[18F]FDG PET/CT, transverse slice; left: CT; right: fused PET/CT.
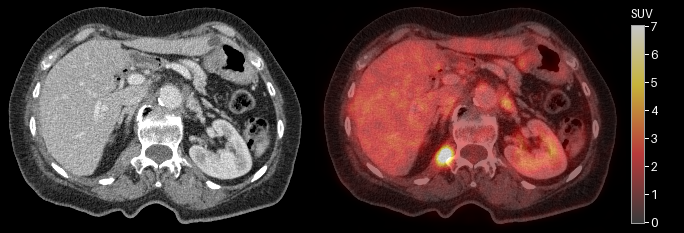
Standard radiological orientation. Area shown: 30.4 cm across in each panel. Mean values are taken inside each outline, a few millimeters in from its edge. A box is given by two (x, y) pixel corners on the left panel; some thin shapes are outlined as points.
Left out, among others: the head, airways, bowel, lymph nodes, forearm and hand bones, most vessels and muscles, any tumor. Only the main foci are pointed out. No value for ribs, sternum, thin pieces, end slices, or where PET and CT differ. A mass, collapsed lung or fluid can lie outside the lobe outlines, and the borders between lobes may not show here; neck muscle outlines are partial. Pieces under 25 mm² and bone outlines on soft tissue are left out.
The slice passes through the abdomen.
On this slice:
Left adrenal gland: (188, 94)-(202, 116)
Right adrenal gland: (117, 107)-(134, 126)
Left kidney: (189, 120)-(251, 179); SUVmean 2.7, similar to the liver
Liver: (38, 38)-(131, 174) and (128, 35)-(214, 56) and (217, 38)-(228, 42); SUVmean 2.4
Pancreas: (194, 71)-(205, 93) and (146, 58)-(157, 68)
Spleen: (255, 135)-(268, 156)
Stomach: (205, 41)-(256, 83); SUVmean 1.2, below the liver
Aorta: (158, 84)-(182, 108); SUVmean 1.9, below the liver
Inferior vena cava: (121, 86)-(147, 106); SUVmean 2.4, similar to the liver
Portal and splenic vein: (168, 63)-(190, 79) and (128, 74)-(144, 83)
Left deep back muscles: (165, 172)-(219, 205); SUVmean 0.9
Right deep back muscles: (97, 172)-(151, 197); SUVmean 0.9
Vertebra: (137, 109)-(142, 120) and (132, 117)-(184, 176); SUVmean 1.9
Right ribs: (41, 61)-(48, 68) and (34, 83)-(39, 96) and (29, 117)-(34, 134) and (52, 163)-(67, 176) and (100, 178)-(113, 183)
Left ribs: (252, 58)-(262, 68) and (268, 83)-(274, 94) and (278, 120)-(282, 137) and (252, 166)-(265, 180) and (208, 181)-(219, 188)
Further areas of uptake in the abdomen or pelvis: (121, 146)-(138, 165); peak above SUV 7, the top of the scale.